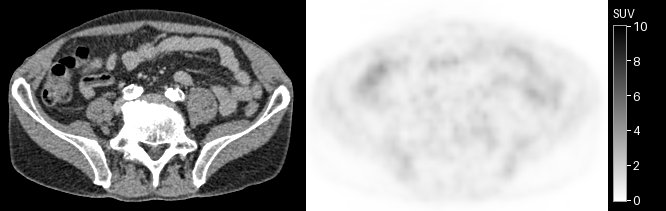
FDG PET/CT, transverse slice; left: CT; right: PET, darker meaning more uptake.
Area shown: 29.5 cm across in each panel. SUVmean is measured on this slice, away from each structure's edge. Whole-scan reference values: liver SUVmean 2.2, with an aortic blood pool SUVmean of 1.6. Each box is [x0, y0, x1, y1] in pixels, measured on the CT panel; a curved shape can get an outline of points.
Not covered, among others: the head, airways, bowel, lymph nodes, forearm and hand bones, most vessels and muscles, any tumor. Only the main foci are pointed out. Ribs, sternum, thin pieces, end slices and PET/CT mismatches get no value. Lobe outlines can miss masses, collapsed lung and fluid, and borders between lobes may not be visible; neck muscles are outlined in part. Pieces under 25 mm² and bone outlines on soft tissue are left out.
The slice passes through the pelvis.
[{"structure": "left common iliac artery", "location": "[166, 88, 184, 101]"}, {"structure": "right iliac artery", "location": "[123, 85, 141, 98]"}, {"structure": "left common iliac vein", "location": "[145, 94, 167, 103]"}, {"structure": "right common iliac vein", "location": "[112, 99, 124, 113]"}, {"structure": "left deep back muscles", "location": "[162, 164, 191, 193]", "uptake": "SUVmean about 0.6"}, {"structure": "right deep back muscles", "location": "[114, 162, 150, 195]", "uptake": "SUVmean about 0.7"}, {"structure": "left gluteus medius", "location": "outline 277,113 281,114 281,121 265,143 216,172 209,170 215,157 228,145 261,127", "uptake": "SUVmean about 0.7"}, {"structure": "right gluteus medius", "location": "outline 18,108 49,133 76,148 85,157 91,172 83,172 70,161 40,146 20,123", "uptake": "SUVmean about 0.8"}, {"structure": "left psoas", "location": "[188, 90, 214, 123]", "uptake": "SUVmean about 0.8"}, {"structure": "left iliacus", "location": "[208, 119, 251, 138]", "uptake": "SUVmean about 0.9"}, {"structure": "right psoas", "location": "[88, 99, 111, 124]", "uptake": "SUVmean about 0.8"}, {"structure": "right iliacus", "location": "[45, 116, 93, 135]", "uptake": "SUVmean about 0.8"}, {"structure": "left ilium", "location": "outline 281,84 289,92 287,105 248,134 226,144 208,165 205,181 196,186 193,169 202,149 209,142 237,135 255,124 269,108 273,93", "uptake": "SUVmean about 1.3"}, {"structure": "right ilium", "location": "outline 18,76 25,79 34,108 49,124 61,132 91,139 99,145 109,170 108,187 93,181 92,165 74,144 53,134 21,108 12,94 12,84", "uptake": "SUVmean about 1.4"}, {"structure": "vertebra", "location": "[110, 102, 195, 186]", "uptake": "SUVmean about 1.2"}]